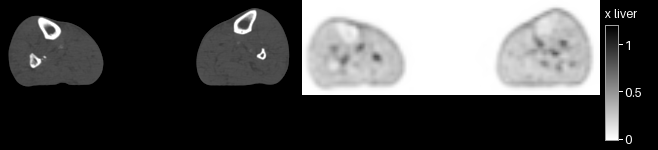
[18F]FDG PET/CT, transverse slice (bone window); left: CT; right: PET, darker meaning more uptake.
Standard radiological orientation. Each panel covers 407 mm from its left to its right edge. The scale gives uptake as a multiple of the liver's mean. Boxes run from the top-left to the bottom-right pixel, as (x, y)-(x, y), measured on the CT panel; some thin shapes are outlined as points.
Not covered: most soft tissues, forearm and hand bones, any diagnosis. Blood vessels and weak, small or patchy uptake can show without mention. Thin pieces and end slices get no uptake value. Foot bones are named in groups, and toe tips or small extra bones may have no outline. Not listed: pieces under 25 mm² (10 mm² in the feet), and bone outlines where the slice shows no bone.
The slice passes through the lower legs.
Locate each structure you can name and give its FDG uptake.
Structures:
- Left fibula: (257, 48)-(266, 59)
- Right fibula: (29, 53)-(41, 68); mean uptake 0.3 times the liver's
- Left tibia: (233, 10)-(256, 34); mean uptake 0.2 times the liver's
- Right tibia: (37, 17)-(61, 40); mean uptake 0.2 times the liver's